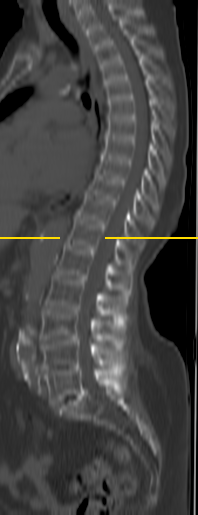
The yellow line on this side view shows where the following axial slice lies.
The line crosses the T12 vertebral body.
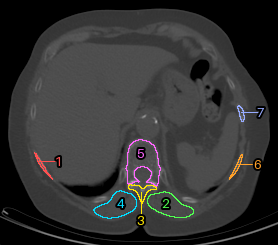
CT, axial slice, bone window.
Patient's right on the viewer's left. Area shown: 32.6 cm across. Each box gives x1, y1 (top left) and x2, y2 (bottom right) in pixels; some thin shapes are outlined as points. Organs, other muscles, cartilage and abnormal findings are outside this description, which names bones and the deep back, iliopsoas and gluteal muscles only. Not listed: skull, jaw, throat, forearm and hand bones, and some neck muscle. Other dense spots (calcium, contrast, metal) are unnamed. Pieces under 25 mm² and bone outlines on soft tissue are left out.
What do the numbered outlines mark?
1: right rib 10
2: left paraspinal muscles
3: T11
4: right paraspinal muscles
5: T12
6: left rib 10
7: left rib 9
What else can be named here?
Left rib 8: x1=228 y1=80 x2=234 y2=89
Left rib 11: x1=181 y1=197 x2=196 y2=202
Right rib 9: x1=30 y1=105 x2=34 y2=119
Right rib 11: x1=94 y1=196 x2=107 y2=202
Right rib 12: x1=121 y1=170 x2=124 y2=179